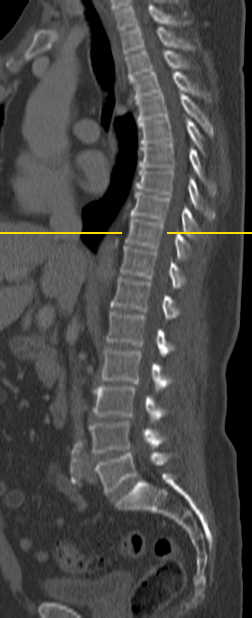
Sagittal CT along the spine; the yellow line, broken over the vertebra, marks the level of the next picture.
The slice is at T10.
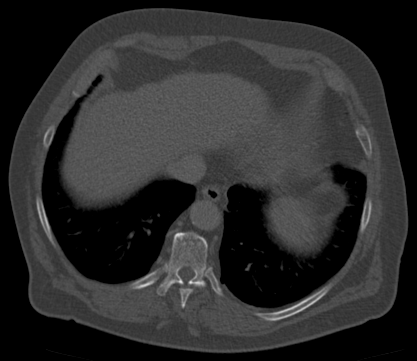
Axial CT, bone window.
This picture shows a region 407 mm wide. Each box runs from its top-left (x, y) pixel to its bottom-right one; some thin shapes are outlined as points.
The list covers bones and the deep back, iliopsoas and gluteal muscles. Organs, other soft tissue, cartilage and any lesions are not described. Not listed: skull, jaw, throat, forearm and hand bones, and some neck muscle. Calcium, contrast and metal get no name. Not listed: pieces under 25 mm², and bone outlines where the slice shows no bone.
[{"structure": "part of T9", "location": "(181, 289) to (191, 307)"}, {"structure": "T10 vertebra", "location": "(156, 232) to (206, 294)"}, {"structure": "left 7th rib", "location": "(355, 126) to (371, 154)"}, {"structure": "left 8th rib", "location": "(361, 197) to (371, 230)"}, {"structure": "left 9th rib", "location": "outline (329, 283) (332, 283) (331, 287) (319, 299) (288, 316) (267, 319) (256, 314) (269, 314) (291, 308)"}, {"structure": "left 10th rib", "location": "(205, 267) to (222, 294)"}, {"structure": "right 8th rib", "location": "(44, 125) to (54, 147)"}, {"structure": "right 9th rib", "location": "(36, 195) to (52, 242)"}, {"structure": "right 10th rib", "location": "(129, 263) to (166, 288)"}, {"structure": "left deep back muscles", "location": "(187, 294) to (248, 331)"}, {"structure": "right deep back muscles", "location": "(101, 289) to (179, 318)"}]